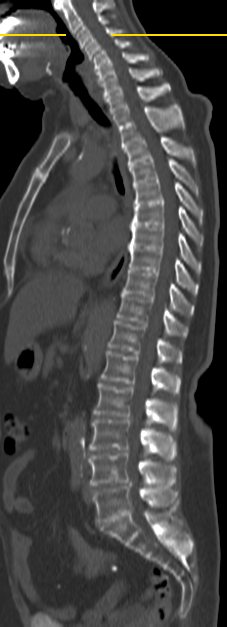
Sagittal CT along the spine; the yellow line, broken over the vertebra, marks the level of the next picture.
The line runs through the body of C3.
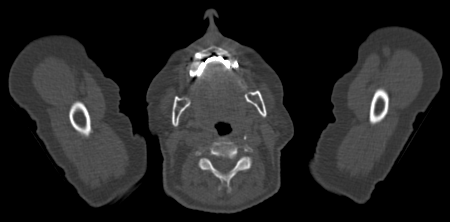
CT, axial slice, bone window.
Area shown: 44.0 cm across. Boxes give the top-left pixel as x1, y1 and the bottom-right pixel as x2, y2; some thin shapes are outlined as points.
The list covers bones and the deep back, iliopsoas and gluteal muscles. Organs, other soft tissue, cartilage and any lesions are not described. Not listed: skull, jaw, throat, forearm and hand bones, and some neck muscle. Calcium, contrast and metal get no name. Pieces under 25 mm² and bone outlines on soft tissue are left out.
On this slice:
C3 vertebra: x1=209 y1=142 x2=238 y2=158 and x1=243 y1=145 x2=251 y2=151 and x1=196 y1=148 x2=204 y2=154
Part of C4: outline 242,157 250,159 250,167 237,171 228,180 230,191 224,184 219,188 222,185 219,177 207,168 200,168 199,165 200,159 207,159 217,171 227,174
Left humerus: x1=369 y1=88 x2=388 y2=126
Right humerus: x1=69 y1=101 x2=91 y2=138